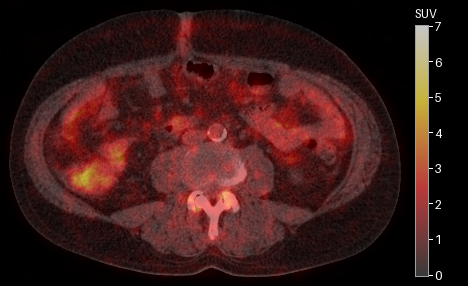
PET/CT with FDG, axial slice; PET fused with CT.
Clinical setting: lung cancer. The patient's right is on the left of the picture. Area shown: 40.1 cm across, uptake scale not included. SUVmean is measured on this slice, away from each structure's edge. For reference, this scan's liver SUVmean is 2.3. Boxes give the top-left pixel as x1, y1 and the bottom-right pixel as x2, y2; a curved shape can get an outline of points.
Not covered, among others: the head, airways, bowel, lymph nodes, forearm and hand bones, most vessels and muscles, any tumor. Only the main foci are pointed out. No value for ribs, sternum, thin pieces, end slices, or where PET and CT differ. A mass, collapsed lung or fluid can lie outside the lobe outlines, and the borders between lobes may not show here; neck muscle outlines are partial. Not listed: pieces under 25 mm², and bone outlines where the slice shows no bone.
Abdominal level.
The aorta is at x1=207 y1=124 x2=226 y2=140, SUVmean about 2.0, similar to the liver. Inferior vena cava, x1=182 y1=130 x2=204 y2=144, SUVmean about 1.8, below the liver. Left deep back muscles x1=222 y1=205 x2=280 y2=255: SUVmean about 1.0. Right deep back muscles x1=144 y1=207 x2=204 y2=254: SUVmean about 1.1. Left psoas x1=244 y1=147 x2=272 y2=194: SUVmean about 1.2. The right psoas is at x1=152 y1=148 x2=183 y2=192, SUVmean about 1.3. The vertebrae (parts of two levels) are at x1=232 y1=161 x2=246 y2=183 and x1=187 y1=192 x2=200 y2=209 and x1=222 y1=192 x2=238 y2=211 and outline 198,196 203,196 212,207 224,196 229,201 229,207 218,213 217,234 212,238 208,234 210,216 203,207 196,206 195,203.
There is increased uptake outside the named organs at x1=74 y1=170 x2=91 y2=185 (peak SUV 5.2 in this picture).